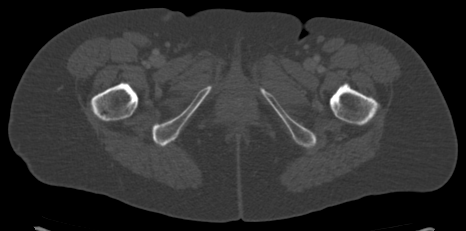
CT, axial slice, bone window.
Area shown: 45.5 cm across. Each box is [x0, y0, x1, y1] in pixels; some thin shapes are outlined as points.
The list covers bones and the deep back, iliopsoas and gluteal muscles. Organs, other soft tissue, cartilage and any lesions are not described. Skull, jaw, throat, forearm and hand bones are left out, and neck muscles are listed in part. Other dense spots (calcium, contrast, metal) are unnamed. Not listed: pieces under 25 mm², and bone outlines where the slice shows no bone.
Pelvic level.
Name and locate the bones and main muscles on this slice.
Structures:
Left inferior pubic (ischiopubic) ramus and ischium: outline 260,88 273,95 294,122 315,134 315,145 308,148 294,141 285,123 260,93
Right inferior pubic (ischiopubic) ramus and ischium: outline 207,86 212,86 209,93 181,126 175,139 166,145 157,144 153,139 153,126 181,114 197,92
Left femur: [330, 84, 379, 125]
Right femur: [90, 82, 137, 121]
Left gluteus maximus: [283, 132, 376, 190]
Right gluteus maximus: [100, 129, 198, 185]
Left iliopsoas: [325, 72, 341, 87]
Right iliopsoas: [125, 66, 144, 85]